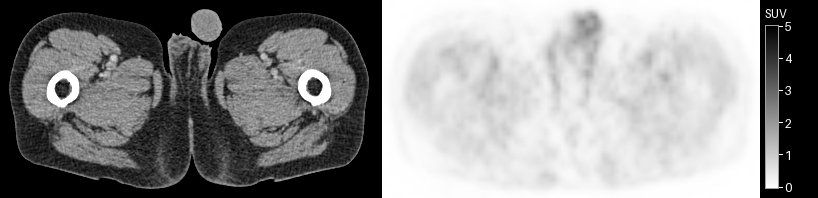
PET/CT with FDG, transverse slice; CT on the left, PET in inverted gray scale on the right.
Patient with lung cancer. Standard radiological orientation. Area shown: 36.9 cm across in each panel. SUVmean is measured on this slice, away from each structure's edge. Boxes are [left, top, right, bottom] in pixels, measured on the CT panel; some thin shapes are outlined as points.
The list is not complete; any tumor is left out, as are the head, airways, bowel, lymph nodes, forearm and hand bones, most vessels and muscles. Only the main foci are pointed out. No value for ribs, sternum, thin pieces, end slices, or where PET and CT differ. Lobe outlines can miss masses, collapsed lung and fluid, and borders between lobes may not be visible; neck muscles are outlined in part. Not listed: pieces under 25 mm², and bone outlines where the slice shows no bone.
Upper thighs.
On this slice:
Left gluteus maximus: [268, 122, 325, 161]; mean SUV 0.6
Right gluteus maximus: [54, 125, 127, 164]; mean SUV 0.6
Left femur: [298, 69, 330, 105]; mean SUV 0.4
Right femur: [47, 70, 78, 106]; mean SUV 0.5